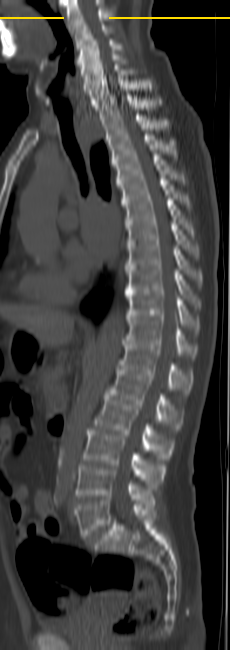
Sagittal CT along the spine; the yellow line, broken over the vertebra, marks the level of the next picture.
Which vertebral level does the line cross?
The slice is at C2.
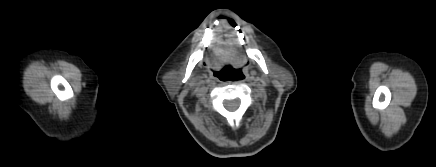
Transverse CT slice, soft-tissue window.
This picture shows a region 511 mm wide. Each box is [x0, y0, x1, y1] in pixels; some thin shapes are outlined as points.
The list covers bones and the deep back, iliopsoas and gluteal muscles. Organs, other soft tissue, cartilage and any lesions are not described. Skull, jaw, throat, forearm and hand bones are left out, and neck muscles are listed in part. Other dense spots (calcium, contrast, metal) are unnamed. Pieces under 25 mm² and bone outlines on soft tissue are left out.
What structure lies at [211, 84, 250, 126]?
C2 vertebra.
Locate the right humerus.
At [50, 75, 72, 99].
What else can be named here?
Left humerus: [373, 85, 390, 108]